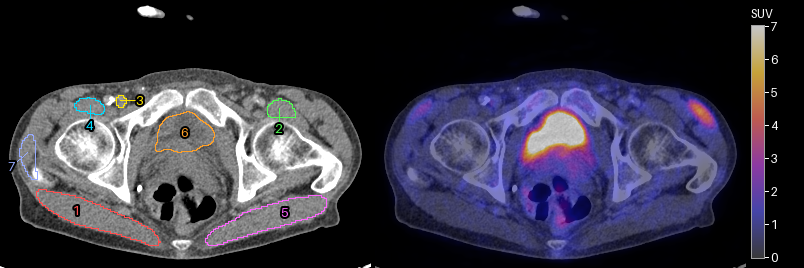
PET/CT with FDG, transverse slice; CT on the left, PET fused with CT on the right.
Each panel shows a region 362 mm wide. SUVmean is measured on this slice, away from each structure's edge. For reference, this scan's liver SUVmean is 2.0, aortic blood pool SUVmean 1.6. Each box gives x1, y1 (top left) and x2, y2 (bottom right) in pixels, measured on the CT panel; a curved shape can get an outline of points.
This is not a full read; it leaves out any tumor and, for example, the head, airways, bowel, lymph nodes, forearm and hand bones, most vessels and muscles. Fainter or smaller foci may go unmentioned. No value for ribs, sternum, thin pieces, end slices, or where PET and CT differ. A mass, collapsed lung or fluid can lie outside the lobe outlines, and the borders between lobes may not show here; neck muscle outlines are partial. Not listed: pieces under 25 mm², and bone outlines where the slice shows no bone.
Pelvis.
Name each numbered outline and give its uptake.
1: right gluteus maximus, mean SUV 0.6
2: left iliopsoas muscle, mean SUV 0.8
3: right femoral vein
4: right iliopsoas muscle, mean SUV 0.7
5: left gluteus maximus, mean SUV 0.7
6: bladder, peak above the display maximum of SUV 7
7: right gluteus medius, mean SUV 0.8
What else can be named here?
Left femoral artery: x1=256 y1=98 x2=264 y2=105
Right femoral artery: x1=104 y1=95 x2=114 y2=105
Left femoral vein: x1=242 y1=97 x2=254 y2=108
Right gluteus minimus: x1=36 y1=152 x2=46 y2=171
Left acetabulum, ischium and pubis: outline 195,89 214,92 221,103 243,120 244,151 248,155 257,155 275,175 271,182 259,187 254,196 243,202 238,200 239,164 236,156 241,126 229,116 223,125 216,125 187,107 188,92; mean SUV 1.1
Right acetabulum, ischium and pubis: outline 167,89 181,95 177,107 170,108 149,125 138,125 129,134 127,202 109,188 93,182 88,175 121,153 121,141 115,128 111,127 111,121 137,111 153,95; mean SUV 1.1
Coccyx or lowest sacrum: x1=173 y1=240 x2=189 y2=248
Left femur: x1=253 y1=121 x2=342 y2=192; mean SUV 0.5
Right femur: x1=54 y1=119 x2=114 y2=173 and x1=32 y1=167 x2=48 y2=184; mean SUV 0.5
There is also increased uptake at x1=318 y1=105 x2=333 y2=119 (SUV up to 5.2 here), outside the named organs.